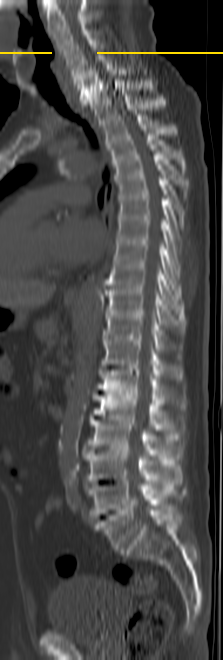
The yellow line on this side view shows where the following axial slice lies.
The slice is at C4.
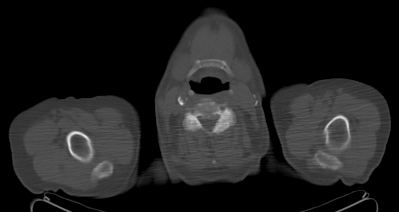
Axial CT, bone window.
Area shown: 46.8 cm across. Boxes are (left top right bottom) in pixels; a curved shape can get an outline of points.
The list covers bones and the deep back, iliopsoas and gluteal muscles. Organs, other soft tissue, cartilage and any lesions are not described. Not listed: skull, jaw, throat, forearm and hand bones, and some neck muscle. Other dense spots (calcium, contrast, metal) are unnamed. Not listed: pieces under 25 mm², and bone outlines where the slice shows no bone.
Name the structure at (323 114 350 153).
Left humerus.
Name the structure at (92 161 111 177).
Right scapula.
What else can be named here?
Right humerus: (66 130 93 163)
C4 vertebra: (184 102 233 126) and (210 124 217 133)
Part of C5: (217 115 235 131) and (185 122 201 129)
Left scapula: (315 151 341 168)